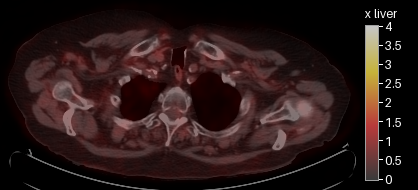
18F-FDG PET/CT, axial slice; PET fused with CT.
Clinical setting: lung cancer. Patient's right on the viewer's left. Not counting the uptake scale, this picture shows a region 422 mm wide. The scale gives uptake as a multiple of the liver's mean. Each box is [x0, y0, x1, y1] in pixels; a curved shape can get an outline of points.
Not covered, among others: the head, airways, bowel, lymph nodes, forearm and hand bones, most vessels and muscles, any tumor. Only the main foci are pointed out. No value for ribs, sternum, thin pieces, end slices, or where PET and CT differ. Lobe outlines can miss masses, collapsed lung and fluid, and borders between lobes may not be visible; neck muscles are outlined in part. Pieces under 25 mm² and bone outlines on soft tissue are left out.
Lower neck and top of the chest.
[{"structure": "left upper lobe", "location": "[192, 73, 239, 130]", "uptake": "mean uptake 0.2 times the liver's"}, {"structure": "right upper lobe", "location": "[122, 79, 159, 119]", "uptake": "mean uptake 0.3 times the liver's"}, {"structure": "left deep back muscles", "location": "[174, 127, 193, 144]", "uptake": "mean uptake 0.5 times the liver's"}, {"structure": "right deep back muscles", "location": "[143, 125, 165, 143]", "uptake": "mean uptake 0.4 times the liver's"}, {"structure": "left clavicle", "location": "[202, 43, 227, 60]"}, {"structure": "right clavicle", "location": "[128, 41, 155, 56]"}, {"structure": "left humerus", "location": "[291, 98, 313, 118]"}, {"structure": "right humerus", "location": "[53, 80, 67, 86]"}, {"structure": "left scapula", "location": "[260, 100, 297, 122] and [273, 129, 286, 149]", "uptake": "mean uptake 0.2 times the liver's"}, {"structure": "right scapula", "location": "outline 58,83 69,83 77,94 94,103 88,108 77,107 73,111 70,123 74,134 66,131 62,121 69,105 53,96 53,87", "uptake": "mean uptake 0.3 times the liver's"}, {"structure": "vertebrae (parts of three levels)", "location": "[166, 87, 184, 95] and [162, 98, 187, 112] and outline 160,114 163,114 171,121 181,118 186,119 185,122 174,130 167,145 167,127 159,117 and [147, 119, 159, 127] and [187, 126, 196, 135]"}, {"structure": "right ribs", "location": "[119, 77, 129, 85] and [112, 96, 120, 106] and outline 152,114 155,115 148,123 144,121 139,125 129,128 120,125 113,119 118,118 137,121 147,118"}, {"structure": "left ribs", "location": "[222, 75, 234, 86] and [240, 99, 248, 114] and [192, 121, 237, 136]"}]